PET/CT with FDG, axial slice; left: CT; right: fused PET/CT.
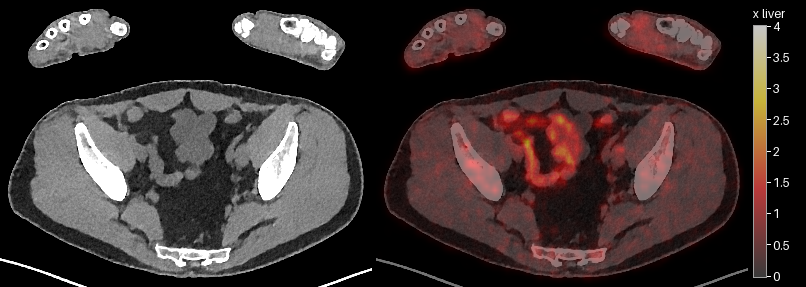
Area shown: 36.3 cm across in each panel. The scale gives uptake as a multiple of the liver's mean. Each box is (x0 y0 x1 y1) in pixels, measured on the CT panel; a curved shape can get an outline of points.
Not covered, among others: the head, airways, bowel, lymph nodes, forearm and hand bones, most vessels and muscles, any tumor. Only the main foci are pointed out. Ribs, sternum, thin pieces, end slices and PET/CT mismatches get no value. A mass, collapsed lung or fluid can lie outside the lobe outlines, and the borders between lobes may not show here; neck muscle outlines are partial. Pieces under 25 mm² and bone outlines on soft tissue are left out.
Pelvis.
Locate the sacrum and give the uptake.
At (156 247 230 266); about 0.7 x liver.
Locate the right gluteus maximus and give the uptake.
Outline 38,194 77,206 91,216 126,226 149,245 154,252 154,261 142,261 112,242 59,221 42,208; about 0.3 x liver.
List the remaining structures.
Right iliopsoas muscle: (82 112 135 167); about 0.4 x liver
Right external iliac vein: (136 145 146 161)
Left iliac bone: (259 122 297 199); about 0.6 x liver
Right gluteus minimus: outline 62,122 69,122 78,159 100,193 74,178 65,164 61,150; about 0.4 x liver
Left external iliac artery: (225 132 244 161)
Right external iliac artery: (130 135 137 144)
Left external iliac vein: (233 145 247 165)
Left gluteus minimus: (288 122 312 188); about 0.4 x liver
Left gluteus medius: (279 115 343 208); about 0.3 x liver
Left gluteus maximus: outline 342,175 343,199 331,215 297,235 271,245 254,258 243,262 233,259 236,249 253,232 314,202; about 0.3 x liver
Right iliac bone: (74 122 125 201); about 0.7 x liver
Left iliopsoas muscle: (245 107 291 161); about 0.4 x liver
Right gluteus medius: outline 45,125 57,129 58,156 70,178 93,202 106,206 109,213 83,202 59,201 38,193 38,132; about 0.4 x liver